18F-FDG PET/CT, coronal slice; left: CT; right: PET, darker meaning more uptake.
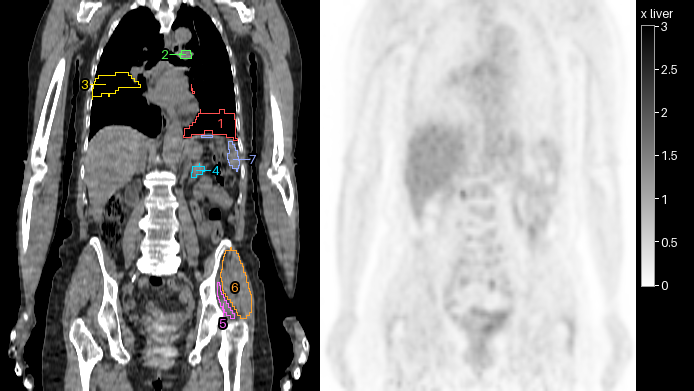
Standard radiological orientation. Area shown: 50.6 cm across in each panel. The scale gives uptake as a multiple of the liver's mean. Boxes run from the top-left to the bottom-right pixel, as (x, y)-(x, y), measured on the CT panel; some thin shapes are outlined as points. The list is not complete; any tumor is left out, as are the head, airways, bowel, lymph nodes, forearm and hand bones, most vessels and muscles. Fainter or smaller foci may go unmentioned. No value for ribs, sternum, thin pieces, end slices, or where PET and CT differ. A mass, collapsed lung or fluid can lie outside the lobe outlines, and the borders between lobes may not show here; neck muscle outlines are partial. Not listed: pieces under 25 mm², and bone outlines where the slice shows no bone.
The plane lies in the middle of the trunk.
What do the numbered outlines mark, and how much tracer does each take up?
1: lower lobe of the left lung, about 0.3 x liver
2: pulmonary artery
3: middle lobe of the right lung
4: pancreas
5: left gluteus minimus
6: left gluteus medius, about 0.3 x liver
7: spleen, about 0.7 x liver
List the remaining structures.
Liver: (86, 125)-(150, 221); here 1.0 times the whole liver's mean
Lower lobe of the right lung: (89, 84)-(161, 137); about 0.4 x liver
Upper lobe of the left lung: (172, 3)-(235, 112); about 0.3 x liver
Upper lobe of the right lung: (96, 6)-(162, 77); about 0.3 x liver
Stomach with its contents: (185, 141)-(202, 159); about 0.9 x liver
Heart muscle: (185, 103)-(198, 121)
Left atrium: (153, 75)-(186, 105); about 0.8 x liver
Aorta: (162, 122)-(182, 165) and (175, 28)-(191, 43); about 0.8 x liver
IVC: (138, 147)-(145, 168)
Right gluteus maximus: (67, 294)-(71, 302)
Right gluteus medius: (69, 244)-(97, 321); about 0.3 x liver
Right gluteus minimus: outline (99, 282) (102, 285) (102, 296) (98, 312) (93, 318) (84, 318) (96, 299)
Left psoas muscle: (178, 194)-(197, 265); about 0.2 x liver
Left iliacus muscle: (201, 256)-(213, 277)
Right psoas muscle: (122, 203)-(142, 262); about 0.3 x liver
Right iliacus muscle: (105, 256)-(119, 277)
Left iliac bone, acetabulum and ischium: outline (221, 241) (229, 241) (230, 244) (222, 253) (214, 278) (215, 299) (223, 318) (212, 337) (199, 350) (199, 362) (195, 362) (192, 365) (189, 362) (189, 353) (196, 346) (197, 332) (203, 309) (200, 285) (206, 281) (206, 278) (210, 277) (213, 271) (215, 253); about 0.4 x liver
Right iliac bone, acetabulum and ischium: outline (91, 238) (97, 238) (105, 271) (115, 282) (117, 288) (115, 309) (120, 328) (120, 343) (128, 353) (128, 362) (118, 362) (112, 356) (108, 335) (99, 324) (98, 313) (102, 306) (105, 282) (96, 250) (90, 243); about 0.4 x liver
Sacrum: (139, 263)-(177, 274); about 0.5 x liver
Left femur: (218, 319)-(247, 390); about 0.3 x liver
Right femur: (69, 319)-(101, 390); about 0.3 x liver
Left humerus: (268, 94)-(283, 180); about 0.2 x liver
Right humerus: outline (60, 59) (63, 59) (64, 63) (63, 77) (44, 153) (46, 171) (44, 174) (34, 174) (31, 168) (34, 141) (42, 109); about 0.2 x liver
Left scapula: (229, 0)-(253, 21); about 0.3 x liver
Right scapula: (77, 0)-(101, 21); about 0.4 x liver
Vertebrae (parts of 7 levels): (143, 0)-(158, 8) and outline (168, 0) (180, 0) (177, 5) (172, 6) (172, 18) (171, 15) (157, 15) (157, 13) (168, 12) and (159, 19)-(172, 30) and (146, 172)-(171, 177) and (144, 181)-(174, 199) and (143, 203)-(177, 224) and (140, 225)-(177, 246) and (140, 247)-(178, 265); about 0.5 x liver
Right ribs: (132, 0)-(142, 8) and (108, 22)-(117, 37) and (97, 50)-(101, 58) and (91, 66)-(96, 77) and (89, 84)-(91, 90) and (87, 100)-(90, 108) and (86, 116)-(88, 127) and (84, 138)-(87, 149) and (81, 166)-(83, 177) and (83, 194)-(85, 202)
Left ribs: (183, 0)-(192, 5) and (213, 19)-(221, 33) and (227, 47)-(231, 55) and (231, 66)-(235, 77) and (235, 84)-(237, 93) and (236, 103)-(238, 112) and (236, 119)-(239, 130) and (238, 138)-(242, 152) and (241, 166)-(243, 177) and (238, 194)-(241, 202)